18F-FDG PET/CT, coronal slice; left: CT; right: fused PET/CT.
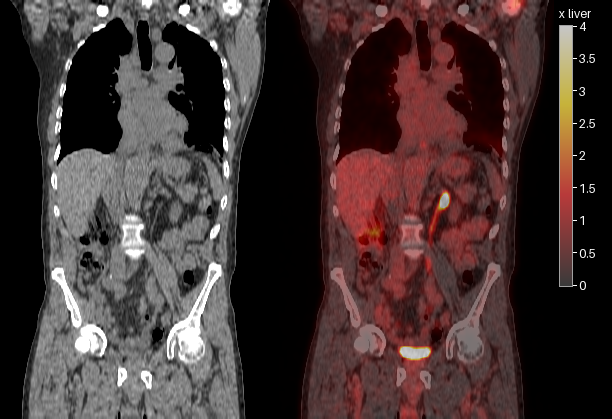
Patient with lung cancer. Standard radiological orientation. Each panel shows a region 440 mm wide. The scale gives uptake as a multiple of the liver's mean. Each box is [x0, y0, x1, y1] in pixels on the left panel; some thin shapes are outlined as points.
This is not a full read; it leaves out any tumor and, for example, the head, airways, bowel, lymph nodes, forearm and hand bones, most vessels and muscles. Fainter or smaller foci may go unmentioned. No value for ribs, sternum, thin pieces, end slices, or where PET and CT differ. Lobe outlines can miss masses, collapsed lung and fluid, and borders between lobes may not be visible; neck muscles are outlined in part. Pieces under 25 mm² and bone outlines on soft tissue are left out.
The plane lies in the middle of the trunk.
| Structure | Location | Uptake |
|---|---|---|
| left adrenal | [152, 172, 159, 187] | - |
| bladder | [118, 344, 150, 359] | peak above the display maximum of 4 x liver |
| left kidney | [170, 203, 179, 221] | - |
| liver | [58, 150, 115, 237] | mean uptake on this slice 1.1 times the whole liver's mean |
| lower lobe of the right lung | [58, 103, 120, 162] | about 0.3 x liver |
| middle lobe of the right lung | [63, 81, 119, 115] | about 0.3 x liver |
| upper lobe of the left lung | [162, 22, 224, 137] and [169, 59, 174, 68] and [176, 84, 181, 90] | about 0.2 x liver |
| upper lobe of the right lung | [67, 19, 131, 83] | about 0.2 x liver |
| pancreas | [171, 184, 197, 202] | about 0.6 x liver |
| spleen | [203, 159, 222, 199] | about 0.6 x liver |
| stomach with its contents | [156, 156, 189, 177] | about 0.8 x liver |
| heart muscle | [159, 116, 186, 149] | - |
| left atrium | [132, 91, 172, 137] | about 0.8 x liver |
| right atrium | [117, 103, 145, 143] | about 0.8 x liver |
| left ventricle | [161, 122, 175, 140] | - |
| aorta | [125, 150, 148, 208] and [155, 44, 174, 62] | about 0.8 x liver |
| left common iliac artery | [126, 272, 131, 280] | - |
| left iliac artery | [165, 310, 170, 315] | - |
| right iliac artery | [103, 275, 112, 287] and [97, 306, 101, 315] | - |
| left external iliac vein | [162, 316, 169, 324] | - |
| left common iliac vein | [119, 275, 123, 277] | - |
| right iliac vein | [97, 316, 103, 324] | - |
| right common iliac vein | [111, 269, 119, 277] | - |
| IVC | outline 122,134 128,141 133,141 136,146 134,152 129,152 123,159 122,177 117,191 118,215 117,221 113,224 103,199 102,191 106,181 112,174 116,156 118,155 116,150 and [111, 244, 125, 268] | about 0.8 x liver |
| pulmonary artery | [154, 69, 172, 80] and [130, 78, 146, 87] | about 0.8 x liver |
| left gluteus medius | [213, 281, 226, 334] | about 0.3 x liver |
| right gluteus medius | [52, 300, 53, 305] | - |
| left gluteus minimus | [203, 291, 217, 340] | about 0.2 x liver |
| right gluteus minimus | [56, 285, 66, 321] | about 0.3 x liver |
| left iliopsoas muscle | outline 151,253 159,253 161,259 169,263 174,272 181,297 186,297 189,291 194,291 199,281 202,280 203,275 206,275 205,287 196,297 188,315 182,321 173,321 169,303 151,265 and [192, 356, 210, 384] | about 0.2 x liver |
| right iliopsoas muscle | [71, 288, 96, 324] and [63, 350, 78, 368] | about 0.3 x liver |
| left iliac bone and acetabulum | outline 211,263 220,266 221,274 215,278 208,291 205,305 199,316 199,334 189,334 180,343 176,343 173,347 172,359 168,359 167,341 170,331 178,322 184,322 192,312 198,297 206,287 208,269 | about 0.3 x liver |
| left pubis | [141, 372, 150, 387] | - |
| right pelvic bone around the acetabulum | [81, 325, 106, 355] | about 0.5 x liver |
| right iliac bone | outline 54,269 62,269 66,287 77,306 80,319 79,327 75,327 73,324 64,291 59,281 52,277 | about 0.5 x liver |
| right pubis | [118, 369, 126, 387] | - |
| left clavicle | [179, 6, 188, 15] | - |
| right clavicle | [97, 6, 107, 18] | - |
| left femur | [178, 335, 204, 362] | about 0.1 x liver |
| right femur | [75, 338, 89, 352] | - |
| left humerus | [223, 0, 240, 15] | about 1.5 x liver |
| vertebrae (parts of four levels) | [143, 0, 150, 2] and [128, 216, 133, 218] and [122, 225, 142, 243] and [127, 250, 143, 259] | - |
| right ribs | [94, 25, 104, 30] and [78, 41, 83, 49] and [66, 59, 71, 68] and [60, 84, 65, 96] and [56, 106, 61, 118] and [56, 122, 60, 133] and [55, 147, 59, 162] and [51, 175, 55, 187] and [55, 206, 58, 215] | - |
| left ribs | [187, 25, 199, 33] and [210, 41, 216, 49] and [221, 59, 226, 68] and [223, 78, 229, 90] and [225, 100, 229, 112] and [225, 119, 229, 130] and [223, 138, 227, 152] and [225, 163, 228, 174] and [222, 197, 226, 208] and [211, 225, 218, 234] | - |
Focal uptake in the left arm or shoulder, at [240, 0, 243, 5]: up to 1.7 x liver.
There is also increased uptake at [159, 191, 170, 208] and [91, 231, 98, 234] (brightest of these: peak above the display maximum of 4 x liver).